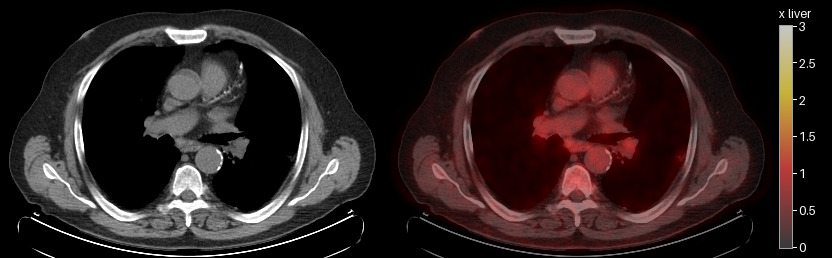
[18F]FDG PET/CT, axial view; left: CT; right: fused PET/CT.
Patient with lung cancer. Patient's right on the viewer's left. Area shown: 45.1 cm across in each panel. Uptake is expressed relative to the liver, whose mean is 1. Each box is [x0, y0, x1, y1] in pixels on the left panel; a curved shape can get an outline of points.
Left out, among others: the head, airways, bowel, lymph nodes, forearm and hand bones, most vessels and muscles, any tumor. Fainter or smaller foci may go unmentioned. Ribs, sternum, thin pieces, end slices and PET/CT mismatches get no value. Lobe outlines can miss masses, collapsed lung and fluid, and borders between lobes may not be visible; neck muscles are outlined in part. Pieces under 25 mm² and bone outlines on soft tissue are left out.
Chest.
[{"structure": "lower lobe of the left lung", "location": "[213, 147, 292, 209]", "uptake": "about 0.3 x liver"}, {"structure": "lower lobe of the right lung", "location": "[94, 142, 179, 208]", "uptake": "about 0.3 x liver"}, {"structure": "upper lobe of the left lung", "location": "[209, 40, 299, 158]", "uptake": "about 0.2 x liver"}, {"structure": "upper lobe of the right lung", "location": "[83, 46, 183, 173]", "uptake": "about 0.2 x liver"}, {"structure": "aorta", "location": "[168, 74, 199, 99] and [195, 146, 221, 173]", "uptake": "about 0.8 x liver"}, {"structure": "pulmonary artery", "location": "[154, 111, 195, 134] and [237, 141, 246, 153]", "uptake": "about 0.7 x liver"}, {"structure": "pulmonary trunk", "location": "[201, 61, 227, 96]", "uptake": "about 0.7 x liver"}, {"structure": "left paraspinal muscles", "location": "[193, 211, 224, 230]", "uptake": "about 0.3 x liver"}, {"structure": "right paraspinal muscles", "location": "[152, 210, 183, 230]", "uptake": "about 0.3 x liver"}, {"structure": "left scapula", "location": "outline 334,159 337,161 336,170 323,175 317,185 306,196 289,205 292,200 306,194 317,183 327,165"}, {"structure": "right scapula", "location": "outline 44,164 49,165 69,185 75,195 90,201 95,206 91,206 76,197 67,185 58,178 48,177 44,172"}, {"structure": "sternum", "location": "[171, 29, 206, 44]"}, {"structure": "vertebrae (parts of two levels)", "location": "[173, 165, 201, 196] and [160, 200, 212, 213] and [186, 213, 189, 225]", "uptake": "about 0.9 x liver"}, {"structure": "right ribs", "location": "outline 97,65 99,65 84,94 78,98 79,90 84,78 and [75, 122, 83, 162] and outline 98,194 118,210 139,217 132,220 114,217 96,200 95,196"}, {"structure": "left ribs", "location": "[271, 54, 299, 89] and [296, 128, 307, 175] and outline 283,200 273,212 259,221 244,222 234,218 238,215 258,212 273,202 279,203"}]